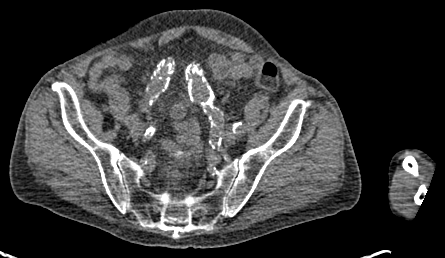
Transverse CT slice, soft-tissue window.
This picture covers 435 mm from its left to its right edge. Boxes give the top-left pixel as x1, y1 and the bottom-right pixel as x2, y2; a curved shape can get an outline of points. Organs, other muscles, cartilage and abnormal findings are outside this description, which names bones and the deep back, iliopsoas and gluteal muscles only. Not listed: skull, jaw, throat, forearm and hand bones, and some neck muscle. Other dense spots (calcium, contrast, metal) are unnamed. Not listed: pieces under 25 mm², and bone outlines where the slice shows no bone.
The slice passes through the pelvis.
[{"structure": "left ilium", "location": "outline 293,99 308,102 299,134 288,148 268,162 257,185 238,211 226,214 227,196 238,175 239,159 276,131"}, {"structure": "right ilium", "location": "outline 55,82 65,82 74,90 86,126 99,139 117,149 117,168 125,189 123,211 119,211 107,194 95,156 62,120 61,98 52,88"}, {"structure": "sacrum", "location": "outline 119,156 125,156 142,170 138,178 139,189 147,195 166,193 172,201 208,195 218,185 216,170 220,172 235,161 237,172 225,195 225,212 218,215 211,229 179,231 177,237 171,229 141,225 132,209 127,208 129,193 119,169"}, {"structure": "left gluteus maximus", "location": "outline 306,184 323,184 328,189 314,202 267,215 245,228 236,228 236,219 261,199"}, {"structure": "right gluteus maximus", "location": "outline 38,172 55,173 88,187 106,199 120,217 107,220 56,194 42,182"}, {"structure": "left gluteus medius", "location": "x1=263 y1=119 x2=339 y2=189"}, {"structure": "right gluteus medius", "location": "x1=27 y1=104 x2=97 y2=182"}, {"structure": "left gluteus minimus", "location": "outline 312,110 320,110 325,118 315,129 311,140 300,151 273,163 273,159 288,149 301,134 307,115"}, {"structure": "right gluteus minimus", "location": "outline 47,93 54,96 61,120 85,147 86,154 70,145 53,128 44,103"}, {"structure": "left iliopsoas", "location": "x1=244 y1=86 x2=306 y2=145"}, {"structure": "right iliacus", "location": "outline 72,81 77,82 86,97 100,110 106,128 114,132 111,140 98,137 87,125"}, {"structure": "right psoas", "location": "x1=107 y1=90 x2=129 y2=120"}]